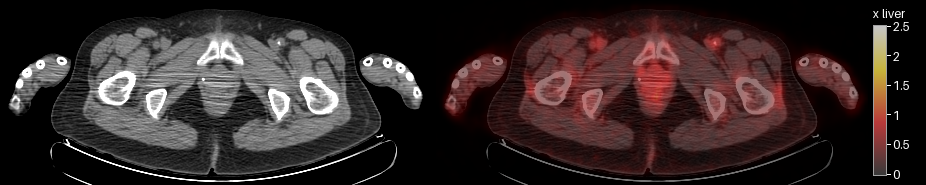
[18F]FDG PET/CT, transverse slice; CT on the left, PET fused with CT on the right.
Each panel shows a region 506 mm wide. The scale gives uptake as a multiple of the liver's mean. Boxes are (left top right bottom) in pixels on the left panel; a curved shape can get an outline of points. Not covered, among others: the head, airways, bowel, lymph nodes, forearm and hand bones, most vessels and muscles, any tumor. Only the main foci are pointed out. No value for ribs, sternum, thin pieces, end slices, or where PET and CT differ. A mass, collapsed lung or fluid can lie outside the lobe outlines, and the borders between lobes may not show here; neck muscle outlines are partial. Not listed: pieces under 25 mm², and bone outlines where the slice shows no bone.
Pelvic level.
Left femoral artery at (277 38 284 45). Left gluteus maximus (236 113 345 150): mean uptake 0.2 times the liver's. Right gluteus maximus (88 104 195 147): mean uptake 0.3 times the liver's. Left iliopsoas (290 47 311 71): mean uptake 0.3 times the liver's. Right iliopsoas, (128 47 149 70), mean uptake 0.4 times the liver's. Left ischium, (268 89 288 119), mean uptake 0.4 times the liver's. Left pubic bone (221 39 242 64): mean uptake 0.4 times the liver's. Right ischium, (146 88 165 118), mean uptake 0.5 times the liver's. The right pubic bone is at (197 38 219 65). The left femur is at (300 76 338 113), mean uptake 0.3 times the liver's. Right femur, (98 71 135 104), mean uptake 0.4 times the liver's.